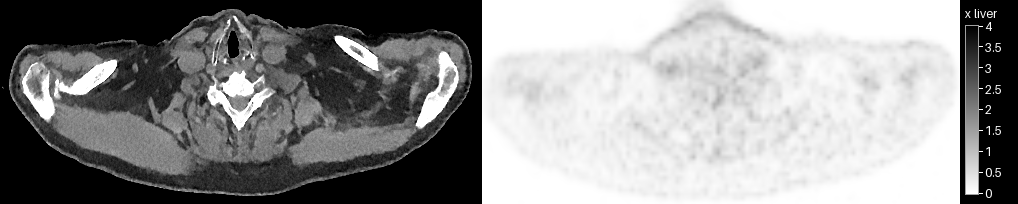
18F-FDG PET/CT, axial slice; left: CT; right: PET, darker meaning more uptake.
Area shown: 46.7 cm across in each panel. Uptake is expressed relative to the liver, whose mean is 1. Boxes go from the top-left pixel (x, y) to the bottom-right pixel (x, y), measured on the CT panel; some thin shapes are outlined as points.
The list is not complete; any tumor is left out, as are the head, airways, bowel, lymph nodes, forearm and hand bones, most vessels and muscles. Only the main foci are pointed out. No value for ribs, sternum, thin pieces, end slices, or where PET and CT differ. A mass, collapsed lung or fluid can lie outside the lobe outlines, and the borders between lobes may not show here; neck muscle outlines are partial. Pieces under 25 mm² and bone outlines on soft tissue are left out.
The slice passes through the lower neck.
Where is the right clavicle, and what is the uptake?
Outline (119, 53) (124, 53) (123, 60) (105, 80) (86, 92) (70, 89) (70, 85) (88, 75) (99, 62); mean uptake 0.3 times the liver's.
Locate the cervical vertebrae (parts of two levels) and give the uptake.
At (210, 71) to (263, 95) and outline (264, 86) (274, 92) (253, 109) (239, 130) (226, 112) (224, 103) (212, 104) (207, 96) (209, 88) (216, 88) (232, 108) (242, 111) and (246, 88) to (253, 95); mean uptake 0.7 times the liver's.
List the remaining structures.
Right scapula: (21, 64) to (61, 132); mean uptake 0.4 times the liver's
Right deep back muscles (part): (197, 113) to (229, 153); mean uptake 0.4 times the liver's
Left scapula: outline (442, 52) (449, 55) (458, 73) (458, 90) (452, 101) (426, 126) (410, 133) (423, 102) (442, 87) (443, 79) (434, 67) (437, 55) and (385, 65) to (398, 81); mean uptake 0.3 times the liver's
Left clavicle: (328, 32) to (373, 64); mean uptake 0.3 times the liver's
Left deep back muscles (part): (247, 116) to (277, 153); mean uptake 0.4 times the liver's